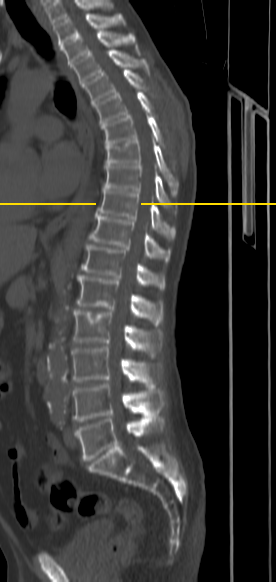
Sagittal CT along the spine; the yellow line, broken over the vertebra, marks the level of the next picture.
The line crosses the T10 vertebral body.
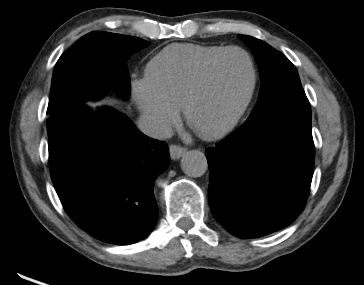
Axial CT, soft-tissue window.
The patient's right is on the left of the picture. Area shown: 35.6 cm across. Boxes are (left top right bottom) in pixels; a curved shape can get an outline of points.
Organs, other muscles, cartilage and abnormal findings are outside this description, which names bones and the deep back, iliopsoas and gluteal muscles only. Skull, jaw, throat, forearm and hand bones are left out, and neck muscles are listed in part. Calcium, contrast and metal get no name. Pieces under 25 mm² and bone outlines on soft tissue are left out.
Labeled structures:
Part of T9: (181 239 190 255)
T10 vertebra: (158 180 217 247)
Left 5th rib: (256 31 262 38)
Left 6th rib: (283 48 300 66)
Left 7th rib: (305 86 315 106)
Left 8th rib: (312 129 321 148)
Left 9th rib: (310 170 319 195)
Left 10th rib: outline 293,227 294,229 286,238 273,245 259,246 250,243 271,238
Right 6th rib: (46 46 61 68)
Right 7th rib: (38 98 47 122)
Right 8th rib: (40 140 48 162)
Right 9th rib: (47 185 62 214)
Right 10th rib: outline 165,221 165,226 156,237 154,246 130,253 113,253 105,250 146,241
Sternum: (156 24 184 37)
Left deep back muscles: (192 240 243 260)
Right deep back muscles: (142 241 182 263)